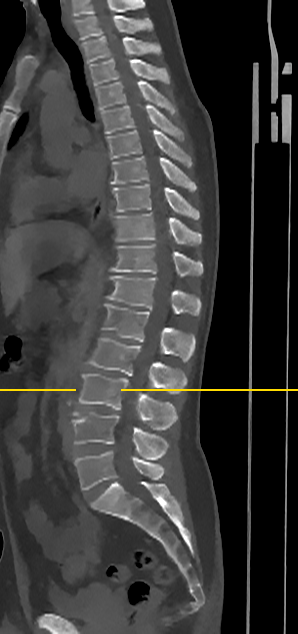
The yellow line on this side view shows where the following axial slice lies.
Level: L3.
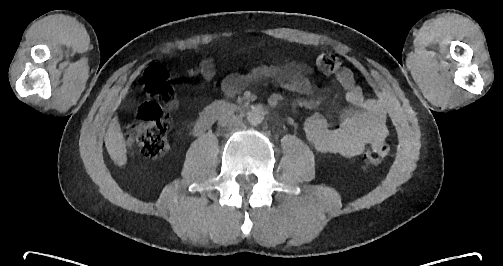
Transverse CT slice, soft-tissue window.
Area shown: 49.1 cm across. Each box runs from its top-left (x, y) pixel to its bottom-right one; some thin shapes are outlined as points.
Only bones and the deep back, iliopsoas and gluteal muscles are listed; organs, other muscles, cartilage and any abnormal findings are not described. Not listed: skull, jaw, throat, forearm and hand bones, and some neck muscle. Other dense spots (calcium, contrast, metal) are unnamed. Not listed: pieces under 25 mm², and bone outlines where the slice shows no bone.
Structures:
Part of L2: (228, 190) to (239, 206) and (250, 192) to (261, 206) and (240, 215) to (250, 232)
L3 vertebra: outline (243, 131) (258, 132) (269, 140) (273, 152) (273, 179) (285, 186) (298, 187) (298, 194) (274, 191) (270, 195) (270, 205) (263, 203) (262, 195) (253, 191) (253, 186) (259, 182) (253, 171) (237, 173) (233, 177) (238, 189) (230, 192) (227, 203) (223, 205) (219, 202) (218, 189) (188, 191) (191, 184) (212, 180) (220, 173) (225, 143) (231, 135)
Left deep back muscles: (255, 195) to (321, 243)
Right deep back muscles: (170, 195) to (238, 241)
Left psoas: (278, 136) to (312, 181)
Right psoas: (186, 135) to (218, 177)